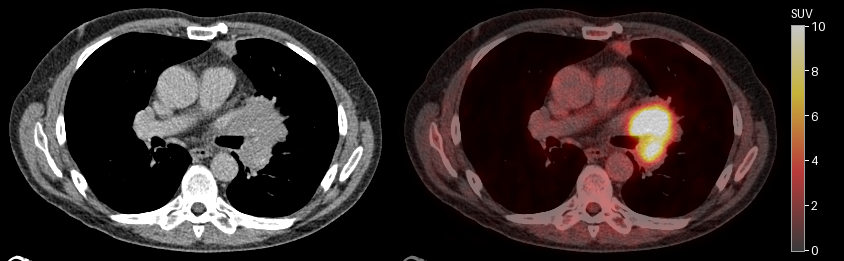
PET/CT with FDG, axial view; left: CT; right: fused PET/CT.
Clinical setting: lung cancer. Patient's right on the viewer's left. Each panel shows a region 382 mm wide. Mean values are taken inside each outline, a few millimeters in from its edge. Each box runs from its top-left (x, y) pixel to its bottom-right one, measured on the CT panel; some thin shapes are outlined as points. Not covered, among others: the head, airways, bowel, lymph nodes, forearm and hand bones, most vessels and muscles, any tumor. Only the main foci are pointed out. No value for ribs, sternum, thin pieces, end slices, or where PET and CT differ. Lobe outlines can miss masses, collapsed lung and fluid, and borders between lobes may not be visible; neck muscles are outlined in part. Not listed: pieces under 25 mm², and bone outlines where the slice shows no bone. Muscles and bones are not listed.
Thoracic level.
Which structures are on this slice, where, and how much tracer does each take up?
Outlined structures:
Left lower lobe: (228, 153) to (328, 217); SUVmean about 0.5
Right lower lobe: (71, 135) to (190, 214); SUVmean about 0.5
Right middle lobe: (117, 121) to (134, 137)
Left upper lobe: (232, 39) to (337, 161); SUVmean about 0.6
Right upper lobe: (64, 33) to (208, 147); SUVmean about 0.4
Aorta: (157, 65) to (197, 106) and (211, 153) to (237, 181); SUVmean about 1.6
Pulmonary artery: outline (212, 67) (227, 68) (233, 75) (233, 86) (219, 106) (197, 115) (190, 126) (174, 134) (147, 140) (140, 137) (138, 125) (141, 122) (194, 110) (200, 94) (201, 73) and (254, 158) to (260, 163); SUVmean about 1.4
An area of increased uptake lies in the chest, left of the midline, covering (230, 101) to (281, 166); peak over SUV 10, where the scale ends.